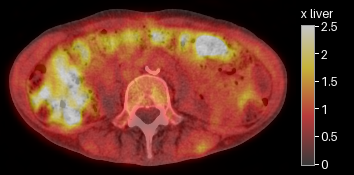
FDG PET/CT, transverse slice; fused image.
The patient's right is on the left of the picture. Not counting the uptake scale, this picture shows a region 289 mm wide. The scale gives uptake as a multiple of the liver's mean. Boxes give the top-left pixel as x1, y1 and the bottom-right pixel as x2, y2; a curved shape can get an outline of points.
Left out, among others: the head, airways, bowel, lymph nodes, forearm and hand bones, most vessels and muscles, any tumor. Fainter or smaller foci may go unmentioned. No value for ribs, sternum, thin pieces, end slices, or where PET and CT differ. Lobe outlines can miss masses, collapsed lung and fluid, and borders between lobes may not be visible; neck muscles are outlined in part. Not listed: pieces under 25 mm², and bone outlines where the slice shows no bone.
Abdominal level.
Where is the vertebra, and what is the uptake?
Outline 144,74 160,77 166,83 169,104 181,117 177,124 169,121 155,126 151,137 151,158 147,156 144,131 137,124 125,122 121,127 113,124 113,119 124,108 127,86; mean uptake 1.2 times the liver's.
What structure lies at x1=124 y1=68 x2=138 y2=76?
Inferior vena cava.
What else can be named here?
Left deep back muscles: x1=156 y1=126 x2=214 y2=161; mean uptake 0.8 times the liver's
Aorta: x1=145 y1=57 x2=158 y2=70
Left psoas: x1=175 y1=79 x2=197 y2=112; mean uptake 0.7 times the liver's
Liver: x1=47 y1=57 x2=68 y2=93
Right psoas: x1=98 y1=80 x2=120 y2=113; mean uptake 0.6 times the liver's
Right deep back muscles: x1=82 y1=129 x2=144 y2=161; mean uptake 0.7 times the liver's
There is increased uptake outside the named organs at x1=195 y1=35 x2=228 y2=56, x1=151 y1=31 x2=164 y2=41 and x1=180 y1=34 x2=188 y2=46 (highest among them: peak over 2.5 x liver, where the scale ends). Uptake is also increased at x1=32 y1=57 x2=88 y2=125 (peak over 2.5 x liver, where the scale ends).